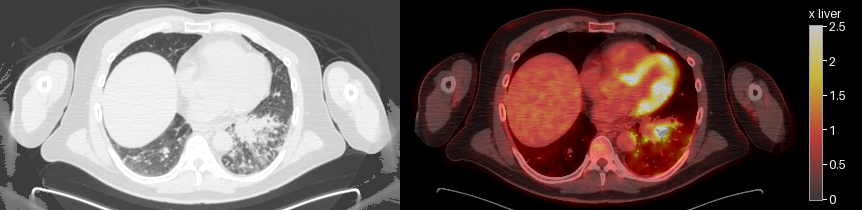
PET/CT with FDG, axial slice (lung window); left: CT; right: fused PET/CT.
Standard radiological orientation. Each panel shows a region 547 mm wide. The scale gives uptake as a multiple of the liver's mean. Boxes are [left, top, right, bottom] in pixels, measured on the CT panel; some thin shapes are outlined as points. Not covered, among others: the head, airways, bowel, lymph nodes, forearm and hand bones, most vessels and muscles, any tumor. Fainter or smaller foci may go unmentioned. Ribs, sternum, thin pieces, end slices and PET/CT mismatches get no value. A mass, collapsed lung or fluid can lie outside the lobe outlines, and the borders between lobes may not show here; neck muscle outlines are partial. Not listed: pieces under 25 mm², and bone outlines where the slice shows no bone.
Level of the lung bases and upper abdomen.
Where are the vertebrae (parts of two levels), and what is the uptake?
At [183, 136, 218, 176] and [195, 172, 201, 183]; mean uptake 1.0 times the liver's.
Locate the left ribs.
At [261, 42, 270, 50] and [283, 57, 290, 66] and [291, 79, 296, 91] and [292, 108, 297, 124] and outline 282,152 279,163 267,175 257,180 246,181 222,177 210,161 212,155 225,173 237,178 246,178 265,170.
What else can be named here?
Left atrium: [188, 92, 231, 121]; mean uptake 0.9 times the liver's
Right middle lobe: outline 156,33 201,36 180,57 174,71 162,57 143,52 122,60 108,76 114,59 126,47; mean uptake 0.1 times the liver's
Left ventricle: [212, 59, 262, 104]; mean uptake 1.3 times the liver's
Left humerus: [344, 84, 357, 100]; mean uptake 0.2 times the liver's
Left lower lobe: outline 255,108 275,109 290,116 287,131 281,138 281,144 272,148 275,152 270,151 272,155 275,154 271,160 268,157 271,155 269,151 262,148 266,145 267,139 271,138 266,132 262,132 265,127 273,124 273,120 268,115 261,115 258,118 249,115 248,113 and [221, 154, 250, 175]; mean uptake 0.7 times the liver's
Myocardium: outline 250,53 261,55 266,59 270,69 270,80 266,91 254,106 237,111 233,105 250,99 261,85 263,74 260,64 251,58 231,78 219,78 216,75 222,73 238,58; mean uptake 2.1 times the liver's
Liver: [103, 55, 176, 145]; here 1.0 times the whole liver's mean
Aorta: [212, 132, 231, 150] and [195, 74, 209, 94]; mean uptake 1.0 times the liver's
Left deep back muscles: [202, 173, 233, 190]; mean uptake 0.4 times the liver's
Sternum: [185, 22, 210, 32]
Right deep back muscles: [169, 172, 195, 189]; mean uptake 0.4 times the liver's
Right ribs: [108, 53, 114, 62] and [99, 75, 104, 87] and [94, 104, 101, 121] and outline 109,149 118,156 128,170 147,178 166,175 178,165 183,155 185,161 174,177 158,182 142,182 126,175 116,165
Right humerus: [37, 76, 51, 92]; mean uptake 0.2 times the liver's
Left upper lobe: outline 240,35 266,49 287,69 291,92 290,115 275,108 256,108 256,105 269,92 270,68 266,58 248,45; mean uptake 0.5 times the liver's
Right ventricle: [199, 41, 246, 74]; mean uptake 0.9 times the liver's
Right atrium: [175, 62, 195, 99]; mean uptake 0.8 times the liver's
Right lower lobe: [106, 112, 191, 176]; mean uptake 0.5 times the liver's
Focal uptake in the chest, left of the midline, next to the left lower lobe, at [251, 122, 273, 139]: peak above 2.5 times the liver's mean, the top of the scale. Focal uptake in the lower chest or upper abdomen, left of the midline, at [257, 141, 261, 144]: peak uptake 1.6 times the liver's mean.